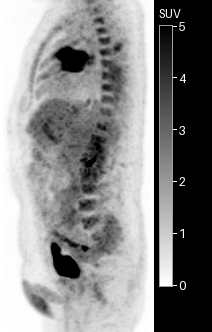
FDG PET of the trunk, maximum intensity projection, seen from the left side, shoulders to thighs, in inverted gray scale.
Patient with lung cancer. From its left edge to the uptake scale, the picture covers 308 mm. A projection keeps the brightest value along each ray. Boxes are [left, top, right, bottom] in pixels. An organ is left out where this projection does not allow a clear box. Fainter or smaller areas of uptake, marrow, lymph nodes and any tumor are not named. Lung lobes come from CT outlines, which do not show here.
[{"structure": "liver", "location": "[22, 97, 119, 186]", "uptake": "projected value about SUV 2.8"}, {"structure": "urinary bladder", "location": "[50, 242, 83, 281]", "uptake": "peak over SUV 5, where the scale ends"}, {"structure": "kidney region", "location": "[73, 133, 112, 194]", "uptake": "peak over SUV 5, where the scale ends"}]
Increased uptake at the level of the chest covers [52, 44, 89, 72] (peak over SUV 5, where the scale ends). Focal uptake at the level of the chest, at [113, 43, 122, 52]: peak SUV 4.6 in this picture. Focal uptake at the level of the chest, at [90, 53, 95, 64]: peak SUV 4.6 in this picture. An area of increased uptake lies at the level of the chest, covering [108, 63, 120, 91]; peak SUV 4.4 in this picture.
Further areas of uptake project over the abdomen or pelvis at [63, 238, 79, 248] and [80, 244, 90, 252]; brightest of these: peak over SUV 5, where the scale ends.